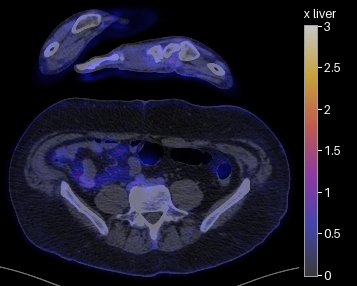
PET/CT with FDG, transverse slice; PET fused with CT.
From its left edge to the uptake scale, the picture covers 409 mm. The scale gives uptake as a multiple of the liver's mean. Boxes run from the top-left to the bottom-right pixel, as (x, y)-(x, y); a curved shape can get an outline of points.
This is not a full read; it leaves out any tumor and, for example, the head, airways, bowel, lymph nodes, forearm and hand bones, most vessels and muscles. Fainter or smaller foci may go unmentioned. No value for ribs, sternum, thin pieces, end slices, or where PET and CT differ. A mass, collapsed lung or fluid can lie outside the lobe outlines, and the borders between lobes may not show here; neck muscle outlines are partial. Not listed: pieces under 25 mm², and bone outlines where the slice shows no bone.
Lower abdomen, at the iliac crests.
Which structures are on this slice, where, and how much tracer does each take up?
Anatomy and uptake:
Left common iliac artery: (157, 177)-(164, 183)
Right common iliac artery: (135, 174)-(144, 182)
Left common iliac vein: (141, 178)-(156, 184)
Right common iliac vein: (127, 182)-(136, 189)
Left deep back muscles: (161, 224)-(198, 250); mean uptake 0.1 times the liver's
Right deep back muscles: (109, 226)-(150, 252); mean uptake 0.1 times the liver's
Left gluteus medius: outline (239, 203) (243, 205) (231, 219) (221, 226) (214, 226) (216, 221) (225, 212)
Right gluteus medius: outline (66, 203) (83, 213) (94, 224) (95, 230) (88, 229) (69, 214) (65, 206); mean uptake 0.1 times the liver's
Left psoas: (170, 181)-(200, 207); mean uptake 0.1 times the liver's
Right psoas: (96, 185)-(127, 212); mean uptake 0.1 times the liver's
Left ilium: outline (245, 178) (248, 179) (248, 191) (224, 210) (207, 230) (202, 231) (201, 224) (204, 219) (228, 200); mean uptake 0.3 times the liver's
Right ilium: outline (62, 182) (67, 184) (80, 203) (104, 222) (107, 228) (106, 233) (101, 233) (83, 212) (62, 195); mean uptake 0.3 times the liver's
Vertebrae (parts of two levels): outline (151, 187) (165, 190) (169, 195) (170, 203) (175, 208) (187, 212) (187, 215) (176, 220) (164, 219) (156, 229) (154, 238) (152, 238) (151, 229) (143, 220) (131, 225) (128, 219) (117, 217) (131, 209) (130, 199) (139, 189) and (137, 222)-(143, 226); mean uptake 0.3 times the liver's